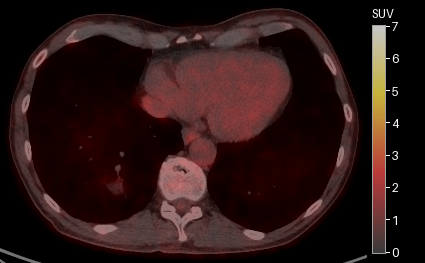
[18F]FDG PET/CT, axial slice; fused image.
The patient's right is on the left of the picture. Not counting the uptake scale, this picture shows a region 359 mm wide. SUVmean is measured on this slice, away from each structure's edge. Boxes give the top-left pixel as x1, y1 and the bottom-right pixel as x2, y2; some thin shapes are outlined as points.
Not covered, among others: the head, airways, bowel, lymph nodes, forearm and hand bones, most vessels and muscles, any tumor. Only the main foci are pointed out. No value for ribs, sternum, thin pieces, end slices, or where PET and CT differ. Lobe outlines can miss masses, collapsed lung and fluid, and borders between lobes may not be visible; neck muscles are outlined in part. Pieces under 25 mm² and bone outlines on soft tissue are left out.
Chest.
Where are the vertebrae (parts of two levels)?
At x1=160 y1=157 x2=204 y2=191 and x1=167 y1=194 x2=176 y2=198 and x1=161 y1=202 x2=174 y2=210 and x1=192 y1=207 x2=199 y2=212 and outline 163,212 173,213 181,218 186,214 201,214 184,224 182,229 185,239 180,239 175,223 164,217.
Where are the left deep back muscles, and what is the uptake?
At x1=187 y1=220 x2=241 y2=245; SUVmean 0.5.
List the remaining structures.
Aorta: x1=189 y1=139 x2=215 y2=164; SUVmean 1.1
Left upper lobe: x1=259 y1=29 x2=332 y2=91; SUVmean 0.2
Right deep back muscles: x1=122 y1=217 x2=176 y2=241; SUVmean 0.5
Right ribs: x1=66 y1=31 x2=76 y2=42 and x1=33 y1=50 x2=46 y2=67 and x1=22 y1=96 x2=29 y2=113 and x1=25 y1=141 x2=31 y2=160 and x1=44 y1=195 x2=59 y2=211 and x1=94 y1=225 x2=116 y2=233
Right ventricle: x1=175 y1=50 x2=265 y2=110; SUVmean 1.0
Left ventricle: x1=219 y1=63 x2=285 y2=128; SUVmean 1.3
Right middle lobe: x1=46 y1=37 x2=149 y2=84; SUVmean 0.2
Right atrium: x1=148 y1=75 x2=195 y2=115; SUVmean 1.1
Left lower lobe: x1=207 y1=86 x2=343 y2=230; SUVmean 0.4
Right lower lobe: x1=27 y1=62 x2=182 y2=222; SUVmean 0.4
Myocardium: outline 265,55 284,60 291,69 293,84 285,105 268,128 250,140 235,142 216,136 208,124 206,108 237,71; SUVmean 1.1
Left ribs: x1=324 y1=55 x2=335 y2=74 and x1=344 y1=105 x2=351 y2=121 and x1=336 y1=148 x2=343 y2=165 and x1=305 y1=201 x2=321 y2=216 and x1=244 y1=230 x2=263 y2=239
Inferior vena cava: x1=143 y1=96 x2=168 y2=116; SUVmean 1.4